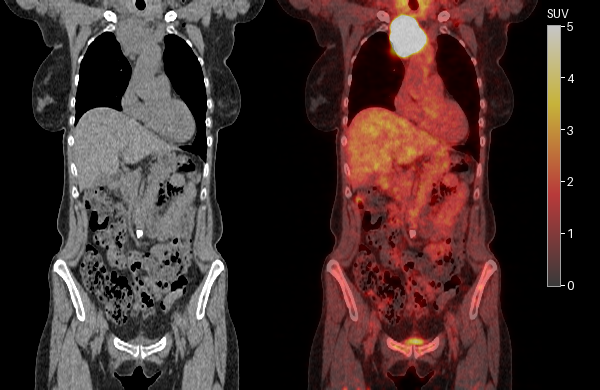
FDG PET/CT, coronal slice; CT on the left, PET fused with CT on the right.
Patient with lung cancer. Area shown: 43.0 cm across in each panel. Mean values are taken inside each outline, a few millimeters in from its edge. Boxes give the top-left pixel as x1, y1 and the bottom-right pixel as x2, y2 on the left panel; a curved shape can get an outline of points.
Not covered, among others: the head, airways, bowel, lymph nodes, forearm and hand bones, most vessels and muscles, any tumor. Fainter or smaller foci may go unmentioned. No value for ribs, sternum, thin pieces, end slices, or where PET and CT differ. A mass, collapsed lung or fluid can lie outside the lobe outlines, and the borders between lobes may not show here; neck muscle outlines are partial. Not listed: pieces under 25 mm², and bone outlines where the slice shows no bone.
The plane lies in the front part of the trunk.
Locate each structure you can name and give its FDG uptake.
Anatomy and uptake:
Urinary bladder: x1=130 y1=339 x2=155 y2=346; peak SUV 4.3 in this picture
Gallbladder: x1=93 y1=172 x2=108 y2=185; SUVmean 1.6, below the liver
Liver: x1=74 y1=107 x2=175 y2=190; SUVmean 2.4
Left lower lobe: outline 181,146 194,146 199,150 205,150 204,160 203,157 198,153 195,153 194,151 188,151 187,149 182,149
Right lower lobe: x1=74 y1=114 x2=80 y2=121
Right middle lobe: x1=76 y1=82 x2=126 y2=115; SUVmean 0.3, well below the liver
Left upper lobe: x1=163 y1=36 x2=205 y2=149; SUVmean 0.3, well below the liver
Right upper lobe: x1=79 y1=32 x2=130 y2=83; SUVmean 0.3, well below the liver
Pancreas: x1=119 y1=171 x2=139 y2=196 and x1=148 y1=163 x2=169 y2=181; SUVmean 1.9, below the liver
Stomach: x1=156 y1=150 x2=178 y2=171; SUVmean 2.1, similar to the liver
Left thyroid lobe: x1=142 y1=2 x2=152 y2=21; SUVmean 2.5 outside the focus, similar to the liver
Right thyroid lobe: x1=128 y1=4 x2=141 y2=18
Myocardium: outline 165,97 181,99 192,112 195,130 189,140 170,140 160,128 156,117 156,103 159,99 164,99; SUVmean 2.0, below the liver
Right atrium: x1=120 y1=82 x2=141 y2=119; SUVmean 1.6, below the liver
Left ventricle: x1=166 y1=103 x2=191 y2=138; SUVmean 1.6, below the liver
Right ventricle: x1=138 y1=103 x2=163 y2=134; SUVmean 1.8, below the liver
Aorta: x1=132 y1=47 x2=160 y2=100 and x1=135 y1=204 x2=145 y2=231; SUVmean 1.8, below the liver
Left external iliac or femoral artery: outline 176,311 179,315 181,322 180,331 181,336 184,339 184,346 182,346 181,336 179,333 179,326 175,318
Right external iliac or femoral artery: x1=96 y1=311 x2=102 y2=333
Right femoral artery: x1=91 y1=336 x2=96 y2=350
Left external iliac or femoral vein: x1=173 y1=321 x2=181 y2=348
Right external iliac or femoral vein: x1=97 y1=319 x2=106 y2=344
Main pulmonary artery: x1=154 y1=75 x2=169 y2=100; SUVmean 1.6, below the liver
Left gluteus medius: x1=213 y1=283 x2=223 y2=314
Right gluteus medius: x1=54 y1=289 x2=61 y2=310
Left gluteus minimus: x1=207 y1=287 x2=217 y2=318; SUVmean 0.9
Right gluteus minimus: x1=60 y1=279 x2=71 y2=316; SUVmean 0.8
Left iliopsoas: x1=180 y1=274 x2=206 y2=344; SUVmean 0.8
Right iliopsoas: x1=74 y1=285 x2=98 y2=346; SUVmean 0.8
Left ilium: outline 217,259 221,262 222,269 211,283 202,316 197,318 199,296 206,284 213,261; SUVmean 1.5
Left pubic bone: x1=140 y1=337 x2=165 y2=357; SUVmean 2.0
Right ilium: outline 58,259 64,261 73,281 73,286 78,292 83,311 83,320 77,318 76,307 73,305 65,279 53,269; SUVmean 1.5
Right pubic bone: x1=114 y1=337 x2=137 y2=355; SUVmean 2.3
Left clavicle: x1=165 y1=11 x2=175 y2=21
Right clavicle: x1=104 y1=11 x2=115 y2=21
Right ribs: x1=104 y1=26 x2=114 y2=31 and x1=88 y1=39 x2=92 y2=44 and x1=79 y1=56 x2=82 y2=63 and x1=74 y1=75 x2=78 y2=85 and x1=71 y1=97 x2=75 y2=106 and x1=70 y1=118 x2=73 y2=123 and x1=68 y1=137 x2=73 y2=145 and x1=72 y1=163 x2=76 y2=175 and x1=72 y1=187 x2=78 y2=196
Left ribs: x1=168 y1=26 x2=175 y2=33 and x1=185 y1=41 x2=190 y2=46 and x1=198 y1=58 x2=202 y2=65 and x1=203 y1=79 x2=207 y2=87 and x1=206 y1=101 x2=210 y2=108 and x1=205 y1=118 x2=209 y2=125 and x1=207 y1=137 x2=211 y2=145 and x1=203 y1=165 x2=207 y2=175 and x1=201 y1=189 x2=204 y2=198
On PET there is increased uptake at x1=140 y1=339 x2=145 y2=342, in or next to the urinary bladder (peak SUV 4.3 in this picture).
An area of increased uptake lies in the chest, near the midline, next to the right upper lobe and the aorta, covering x1=116 y1=15 x2=153 y2=57; peak above SUV 5, the top of the scale. There is a focus of increased uptake at the edge of the left thyroid lobe (peak SUV 3.3 in this picture), at x1=146 y1=0 x2=151 y2=6.